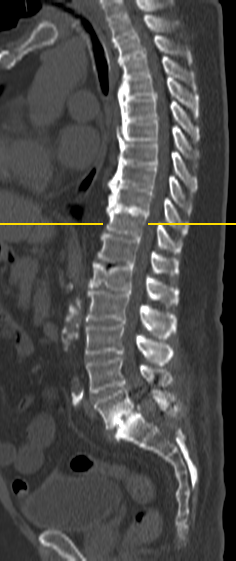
Sagittal CT along the spine; the yellow line, broken over the vertebra, marks the level of the next picture.
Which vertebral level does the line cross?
The line crosses the T11 vertebral body.
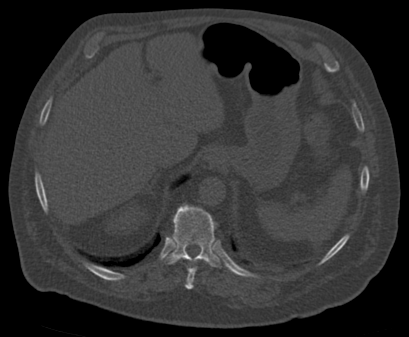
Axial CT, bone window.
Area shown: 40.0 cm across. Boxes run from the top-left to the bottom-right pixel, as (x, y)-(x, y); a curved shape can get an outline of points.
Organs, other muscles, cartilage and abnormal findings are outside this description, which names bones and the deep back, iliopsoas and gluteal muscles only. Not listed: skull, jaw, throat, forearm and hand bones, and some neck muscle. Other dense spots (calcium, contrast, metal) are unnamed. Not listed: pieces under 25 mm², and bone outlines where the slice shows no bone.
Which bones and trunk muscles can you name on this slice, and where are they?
| Structure | Location |
|---|---|
| part of T10 | (186, 267)-(196, 288) |
| T11 vertebra | (164, 206)-(220, 268) |
| left 8th rib | (352, 100)-(363, 129) |
| left 9th rib | (361, 166)-(368, 189) |
| left 10th rib | (320, 233)-(349, 263) |
| left 11th rib | outline (216, 241) (219, 241) (222, 250) (235, 264) (254, 273) (257, 277) (241, 276) (228, 268) (214, 250) (213, 246) |
| right 8th rib | (40, 96)-(52, 123) |
| right 9th rib | (35, 170)-(46, 211) |
| right 10th rib | (83, 263)-(123, 279) |
| right 11th rib | (161, 238)-(173, 257) |
| left deep back muscles | (197, 267)-(257, 300) |
| right deep back muscles | (126, 264)-(185, 294) |